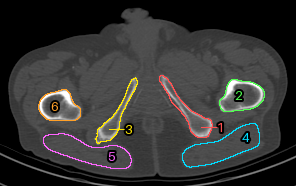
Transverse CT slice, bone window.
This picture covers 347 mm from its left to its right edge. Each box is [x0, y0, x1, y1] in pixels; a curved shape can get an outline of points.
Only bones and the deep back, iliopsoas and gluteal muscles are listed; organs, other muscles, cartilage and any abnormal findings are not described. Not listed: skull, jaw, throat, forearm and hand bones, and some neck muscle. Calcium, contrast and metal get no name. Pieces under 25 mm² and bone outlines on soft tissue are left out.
Pelvic level.
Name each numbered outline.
1: left inferior pubic (ischiopubic) ramus and ischium
2: left femur
3: right inferior pubic (ischiopubic) ramus and ischium
4: left gluteus maximus
5: right gluteus maximus
6: right femur
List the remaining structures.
Left iliopsoas: [226, 72, 232, 79]
Right iliopsoas: [62, 80, 70, 88]